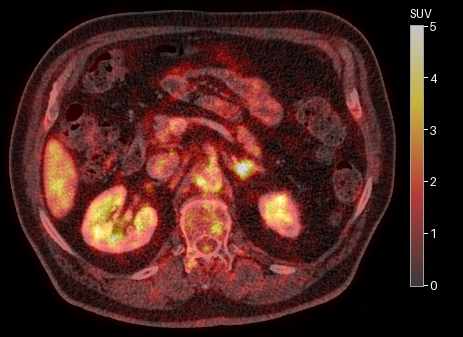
FDG PET/CT, axial slice; fused image.
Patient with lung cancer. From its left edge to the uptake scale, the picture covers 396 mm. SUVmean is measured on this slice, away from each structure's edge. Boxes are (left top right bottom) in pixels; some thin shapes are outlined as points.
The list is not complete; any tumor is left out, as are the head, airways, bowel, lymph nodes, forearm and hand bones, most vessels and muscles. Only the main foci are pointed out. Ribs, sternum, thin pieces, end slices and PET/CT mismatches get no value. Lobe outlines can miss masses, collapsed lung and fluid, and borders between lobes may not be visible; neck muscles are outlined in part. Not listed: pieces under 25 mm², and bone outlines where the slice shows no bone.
Abdomen.
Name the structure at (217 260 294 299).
Left deep back muscles, SUVmean about 1.0.
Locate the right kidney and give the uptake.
At (81 186 156 251); SUVmean about 2.8.
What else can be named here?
Inferior vena cava: (146 152 177 177); SUVmean about 2.0
Left ribs: (346 92 361 113) and (355 177 371 214) and (230 244 244 253) and (270 265 294 273)
Right deep back muscles: (114 263 199 304); SUVmean about 0.9
Aorta: (197 165 222 191); SUVmean about 2.5
Portal and splenic vein: (200 118 233 141) and (169 117 185 131)
Vertebra: (179 200 234 272); SUVmean about 2.1
Left adrenal gland: (234 160 264 176); no mean, as the focus overlaps it
Pancreas: (237 126 260 157) and (154 115 170 141); SUVmean about 1.6
Right ribs: (44 103 56 124) and (40 209 71 253) and (173 245 183 255) and (131 266 158 278)
Left kidney: (258 192 301 236); SUVmean about 2.8
Liver: (43 138 77 217); SUVmean about 2.7
Focal uptake in the left adrenal gland, at (236 164 248 173): peak over SUV 5, where the scale ends.